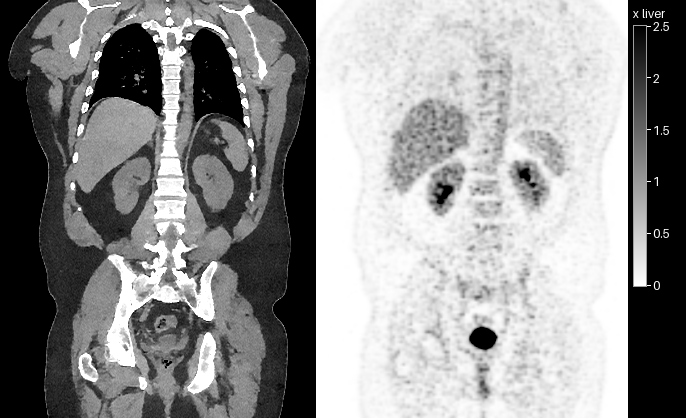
PET/CT with FDG, coronal reformat; left: CT; right: PET, darker meaning more uptake.
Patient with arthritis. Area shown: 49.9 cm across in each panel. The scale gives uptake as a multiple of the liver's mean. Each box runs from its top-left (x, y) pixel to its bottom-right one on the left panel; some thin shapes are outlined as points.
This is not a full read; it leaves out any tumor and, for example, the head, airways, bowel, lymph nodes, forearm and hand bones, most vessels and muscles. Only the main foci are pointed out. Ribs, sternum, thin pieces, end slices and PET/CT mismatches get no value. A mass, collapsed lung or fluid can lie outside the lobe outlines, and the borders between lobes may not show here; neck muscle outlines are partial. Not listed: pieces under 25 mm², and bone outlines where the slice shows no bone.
The plane lies in the back part of the trunk.
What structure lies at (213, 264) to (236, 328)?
Left gluteus medius, mean uptake 0.2 times the liver's.
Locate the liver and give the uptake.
At (76, 96) to (155, 192); mean uptake on this slice 1.0 times the whole liver's mean.
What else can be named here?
Left upper lobe: (192, 28) to (230, 60); mean uptake 0.3 times the liver's
Right adrenal gland: (147, 138) to (153, 147)
Right kidney: (112, 156) to (150, 212); mean uptake 1.4 times the liver's
Left hip bone: (187, 332) to (215, 392); mean uptake 0.5 times the liver's
Left ribs: outline (195, 20) (202, 20) (206, 23) (218, 26) (221, 30) (224, 31) (227, 37) (225, 37) (217, 29) (210, 27) (209, 25) (207, 27) (205, 27) (204, 25) (197, 25) (194, 23) and (184, 34) to (192, 39) and (180, 46) to (184, 54) and (228, 48) to (235, 58) and (233, 68) to (240, 75) and (238, 84) to (245, 92) and (241, 99) to (248, 108) and (244, 116) to (248, 127) and (249, 139) to (252, 150) and (252, 166) to (255, 177) and (249, 193) to (252, 200)
Right scapula: outline (79, 0) (87, 0) (91, 6) (105, 3) (117, 4) (97, 5) (86, 14) (86, 18) (81, 25) (78, 50) (75, 57) (73, 57) (70, 53) (69, 44) (79, 37) (80, 25) (86, 13) (86, 9); mean uptake 0.3 times the liver's
Right femur: (79, 353) to (97, 381) and (105, 340) to (122, 361); mean uptake 0.2 times the liver's
Right lower lobe: (89, 48) to (160, 113); mean uptake 0.3 times the liver's
Left psoas: (185, 193) to (204, 236); mean uptake 0.2 times the liver's
Vertebrae (parts of 17 levels): (166, 6) to (169, 13) and (166, 16) to (172, 24) and outline (185, 18) (189, 18) (191, 23) (183, 26) (181, 34) (175, 33) (171, 29) (160, 33) (156, 28) (149, 28) (151, 25) (149, 20) (156, 21) (163, 28) (165, 26) (172, 28) (173, 26) (181, 25) and (161, 34) to (167, 48) and (175, 34) to (182, 43) and (161, 50) to (181, 63) and (163, 66) to (179, 77) and (163, 79) to (179, 92) and (164, 94) to (178, 107) and (164, 109) to (178, 122) and (165, 125) to (174, 138) and (161, 141) to (177, 154) and (158, 158) to (181, 173) and (154, 178) to (185, 194) and (154, 199) to (185, 217) and (157, 222) to (168, 233) and (172, 222) to (183, 233) and outline (179, 239) (181, 239) (185, 247) (189, 247) (193, 243) (195, 243) (196, 246) (179, 253) (181, 259) (179, 260) (178, 268) (175, 267) (175, 258) (172, 252) and outline (159, 240) (162, 240) (167, 250) (163, 262) (160, 264) (160, 254) (153, 249) (143, 246) (145, 243) (155, 245) and outline (154, 258) (157, 258) (159, 269) (163, 267) (165, 268) (164, 271) (160, 274) (158, 274) (153, 267) (145, 268) (142, 264) (142, 262) (146, 262) (147, 264) (151, 265) (154, 263) and (182, 259) to (185, 266) and (172, 268) to (182, 277); mean uptake 0.7 times the liver's
Left lower lobe: (191, 44) to (243, 123); mean uptake 0.3 times the liver's
Left deep back muscles: (171, 0) to (190, 24) and (194, 249) to (206, 259); mean uptake 0.2 times the liver's
Right upper lobe: (99, 23) to (154, 69); mean uptake 0.3 times the liver's
Right gluteus maximus: (82, 389) to (98, 417) and (74, 318) to (79, 342); mean uptake 0.2 times the liver's
Right gluteus minimus: outline (110, 309) (114, 312) (112, 313) (111, 324) (107, 329) (101, 346) (96, 348) (98, 335)
Left gluteus maximus: (229, 298) to (262, 417); mean uptake 0.2 times the liver's
Right deep back muscles: (144, 0) to (165, 24); mean uptake 0.2 times the liver's
Right ribs: (124, 15) to (134, 19) and (142, 21) to (148, 28) and (101, 34) to (109, 43) and (153, 35) to (158, 40) and (158, 48) to (162, 54) and (94, 51) to (100, 60) and (92, 70) to (97, 79) and (85, 88) to (92, 95) and (82, 103) to (87, 113) and (77, 125) to (82, 135) and (72, 153) to (76, 162) and (70, 183) to (73, 189)
Right psoas: (133, 198) to (154, 244); mean uptake 0.2 times the liver's
Left ilium: (198, 262) to (216, 321); mean uptake 0.5 times the liver's
Spleen: (212, 119) to (248, 170) and (215, 138) to (218, 140); mean uptake 0.7 times the liver's
Right inferior pubic (ischiopubic) ramus and ischium: (138, 377) to (146, 388)
Right gluteus medius: (77, 260) to (116, 352); mean uptake 0.2 times the liver's
Sacrum: (130, 273) to (199, 313); mean uptake 0.6 times the liver's
Aorta: (177, 55) to (193, 152); mean uptake 0.9 times the liver's
Right ilium and acetabulum: (107, 254) to (134, 366); mean uptake 0.5 times the liver's
Left kidney: (192, 153) to (233, 208); mean uptake 1.1 times the liver's
Left scapula: outline (221, 5) (232, 10) (242, 10) (246, 5) (251, 6) (252, 9) (245, 14) (245, 20) (254, 35) (256, 49) (265, 63) (263, 77) (261, 78) (259, 75) (259, 63) (250, 30) (238, 13) (224, 9); mean uptake 0.5 times the liver's
On PET there is increased uptake at (202, 168) to (213, 180) and (213, 183) to (219, 187), in or next to the left kidney (brightest of these: peak above 2.5 times the liver's mean, the top of the scale). On PET there is increased uptake at (118, 183) to (135, 203), in or next to the right kidney (peak above 2.5 times the liver's mean, the top of the scale).
There is also increased uptake at (153, 327) to (180, 348) (peak above 2.5 times the liver's mean, the top of the scale).